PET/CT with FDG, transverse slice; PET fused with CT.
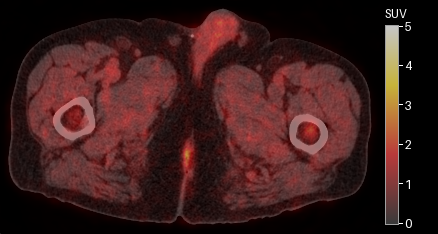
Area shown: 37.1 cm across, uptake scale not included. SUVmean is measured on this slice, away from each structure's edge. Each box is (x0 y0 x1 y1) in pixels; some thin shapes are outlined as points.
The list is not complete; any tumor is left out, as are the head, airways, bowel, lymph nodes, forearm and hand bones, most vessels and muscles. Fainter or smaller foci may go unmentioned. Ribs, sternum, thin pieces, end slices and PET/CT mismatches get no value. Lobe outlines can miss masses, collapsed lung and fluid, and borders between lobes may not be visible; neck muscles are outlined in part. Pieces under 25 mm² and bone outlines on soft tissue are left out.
Level of the upper thighs, below the pelvic bones.
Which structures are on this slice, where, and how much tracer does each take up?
On this slice:
Left gluteus maximus: (231 164 324 204); SUVmean 0.7
Right gluteus maximus: (48 154 136 200); SUVmean 0.7
Left femur: (290 114 327 153); SUVmean 1.0
Right femur: (53 97 94 139); SUVmean 1.0